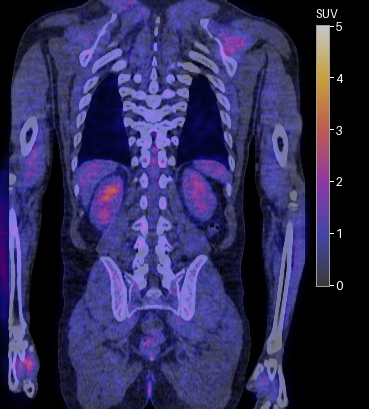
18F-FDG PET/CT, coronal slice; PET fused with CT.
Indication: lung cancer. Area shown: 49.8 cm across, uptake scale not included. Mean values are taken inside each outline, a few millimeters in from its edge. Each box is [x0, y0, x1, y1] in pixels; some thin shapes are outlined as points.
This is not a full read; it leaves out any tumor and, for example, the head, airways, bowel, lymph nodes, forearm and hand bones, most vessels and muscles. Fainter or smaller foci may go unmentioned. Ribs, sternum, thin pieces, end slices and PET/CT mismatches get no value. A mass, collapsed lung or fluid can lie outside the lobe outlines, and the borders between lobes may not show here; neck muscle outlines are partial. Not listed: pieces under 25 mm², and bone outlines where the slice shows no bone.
The plane lies in the back part of the trunk.
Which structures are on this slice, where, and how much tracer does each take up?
On this slice:
Left kidney: [181, 169, 216, 219]; SUVmean 1.6
Right kidney: [89, 174, 122, 228]; SUVmean 1.8
Liver: [78, 159, 116, 205]; SUVmean 1.3
Left lower lobe: [177, 75, 228, 166]; SUVmean 0.5
Right lower lobe: [78, 79, 129, 164]; SUVmean 0.5
Right upper lobe: [102, 73, 116, 80]
Spleen: [192, 159, 226, 181]; SUVmean 1.4
Left deep back muscles: [158, 17, 179, 78] and [161, 83, 172, 89]; SUVmean 0.6
Right deep back muscles: [130, 17, 152, 89]; SUVmean 0.8
Left gluteus maximus: [166, 310, 240, 408]; SUVmean 0.6
Right gluteus maximus: [68, 302, 135, 408]; SUVmean 0.6
Left gluteus medius: [196, 263, 222, 327]; SUVmean 0.8
Right gluteus medius: [84, 261, 110, 320]; SUVmean 0.8
Left psoas: [171, 191, 181, 222]
Right psoas: [130, 189, 134, 200]
Left ilium: [180, 255, 207, 320]; SUVmean 1.1
Right ilium: [100, 255, 126, 320]; SUVmean 1.2
Sacrum: [124, 268, 183, 316]; SUVmean 1.0
Left humerus: [273, 124, 287, 166] and [290, 191, 295, 200]; SUVmean 0.5
Right humerus: [20, 116, 36, 157] and [9, 174, 14, 183]; SUVmean 0.7
Left scapula: outline 202,19 207,21 206,29 214,36 217,36 223,53 233,58 235,68 232,76 229,76 222,61 216,39 211,40 205,33 200,22; SUVmean 0.9
Right scapula: outline 112,13 114,15 112,22 105,26 102,35 97,39 88,63 83,67 80,63 79,54 82,51 88,51 93,46 104,25 104,21 110,21; SUVmean 1.2
Vertebrae (parts of 16 levels): [156, 17, 158, 22] and [154, 28, 157, 35] and [153, 43, 156, 50] and [152, 56, 156, 65] and [150, 69, 156, 80] and [133, 75, 141, 82] and [166, 75, 174, 83] and [148, 83, 158, 93] and [133, 90, 174, 108] and [133, 105, 174, 121] and [131, 120, 173, 138] and [137, 135, 151, 147] and [156, 135, 168, 147] and [140, 148, 148, 166] and [158, 150, 165, 166] and [140, 174, 146, 187] and [159, 174, 167, 187] and [140, 195, 146, 207] and [159, 197, 165, 207] and [133, 218, 146, 234] and [157, 218, 170, 232] and [133, 236, 146, 262] and [155, 236, 176, 260] and [157, 255, 169, 275] and [133, 259, 146, 275]; SUVmean 1.1
Right ribs: [109, 43, 114, 46] and outline 117,49 120,51 120,55 106,61 92,72 94,64 102,56 105,56 112,51 116,51 and [114, 60, 125, 70] and [118, 75, 129, 83] and [84, 77, 95, 93] and [119, 88, 132, 97] and [79, 96, 89, 110] and [123, 101, 133, 110] and [76, 113, 85, 127] and [123, 116, 133, 125] and [73, 133, 80, 147] and [128, 137, 135, 143] and [71, 158, 76, 170] and [131, 158, 137, 164] and [74, 186, 77, 194]
Left ribs: [196, 43, 207, 52] and outline 189,53 201,54 210,60 217,69 217,72 214,72 212,68 207,67 200,61 192,59 and [182, 64, 196, 70] and [178, 73, 190, 83] and [210, 77, 224, 91] and [177, 88, 187, 97] and [217, 94, 228, 110] and [174, 101, 185, 110] and [221, 113, 229, 128] and [172, 116, 183, 127] and [225, 133, 231, 147] and [171, 137, 177, 143] and [229, 156, 233, 170] and [168, 158, 174, 164] and [227, 184, 230, 194]